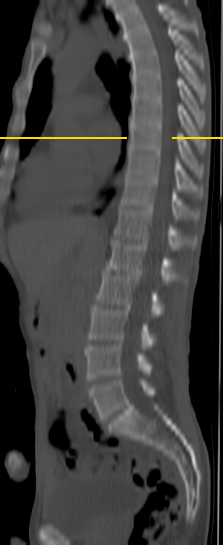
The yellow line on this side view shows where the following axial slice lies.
The slice is at T9.
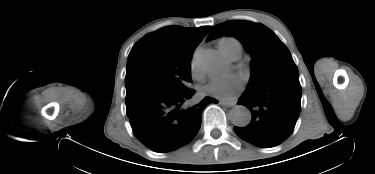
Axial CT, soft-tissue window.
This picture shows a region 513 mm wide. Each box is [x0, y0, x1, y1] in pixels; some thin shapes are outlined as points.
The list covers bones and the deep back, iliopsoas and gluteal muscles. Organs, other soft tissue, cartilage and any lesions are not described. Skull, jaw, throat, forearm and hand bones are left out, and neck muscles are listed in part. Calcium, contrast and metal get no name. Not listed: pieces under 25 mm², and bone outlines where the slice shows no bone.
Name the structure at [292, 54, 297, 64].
Left 5th rib.
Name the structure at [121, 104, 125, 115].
Right 7th rib.
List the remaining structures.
Left 8th rib: [294, 118, 300, 134]
Right humerus: [42, 102, 58, 119]
Right 5th rib: [121, 68, 125, 78]
Left 6th rib: [299, 75, 304, 86]
Right deep back muscles: [183, 146, 212, 161]
Left 9th rib: [260, 146, 279, 152]
Sternum: [194, 17, 213, 26]
Right 8th rib: [125, 122, 131, 136]
Right 6th rib: [121, 87, 125, 97]
Left 4th rib: [275, 31, 285, 42]
Left deep back muscles: [219, 145, 251, 159]
Right 4th rib: [125, 44, 131, 56]
Right 9th rib: [146, 151, 165, 157]
Left 7th rib: [301, 96, 305, 107]
Part of T8: [214, 148, 217, 157]
T9 vertebra: outline 212,105 224,113 224,130 239,142 238,149 227,142 221,142 206,143 198,150 193,150 194,144 204,137 204,112
Left humerus: [333, 70, 348, 88]